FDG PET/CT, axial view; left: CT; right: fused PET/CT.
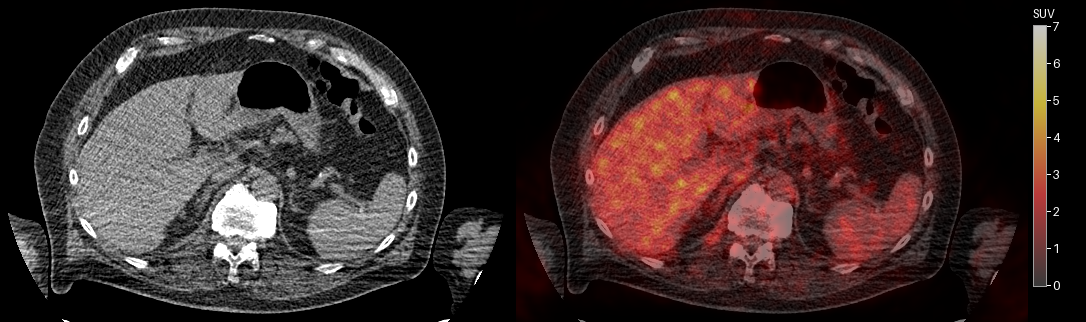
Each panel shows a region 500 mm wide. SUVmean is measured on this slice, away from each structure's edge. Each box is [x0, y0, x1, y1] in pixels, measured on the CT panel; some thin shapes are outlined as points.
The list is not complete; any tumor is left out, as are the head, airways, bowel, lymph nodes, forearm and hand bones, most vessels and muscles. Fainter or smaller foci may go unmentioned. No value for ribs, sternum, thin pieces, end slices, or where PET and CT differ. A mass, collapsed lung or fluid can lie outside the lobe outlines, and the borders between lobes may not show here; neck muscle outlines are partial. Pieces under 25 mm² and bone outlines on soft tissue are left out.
Abdomen.
Anatomy and uptake:
- Left adrenal gland: [289, 183, 299, 211]
- Right adrenal gland: [197, 183, 220, 207]
- Liver: [78, 71, 243, 251] and [226, 154, 236, 160]; SUVmean 2.6
- Pancreas: [268, 126, 296, 144]
- Spleen: [308, 174, 405, 259]; SUVmean 1.7
- Stomach: [231, 60, 320, 151]; SUVmean 0.6
- Aorta: [251, 175, 277, 199]; SUVmean 1.6
- Inferior vena cava: [212, 166, 237, 182]; SUVmean 2.3
- Portal and splenic vein: [177, 146, 219, 162] and [329, 183, 342, 193] and [346, 195, 362, 205]
- Left deep back muscles: [243, 260, 314, 296]; SUVmean 0.7
- Right deep back muscles: [166, 254, 225, 287]; SUVmean 0.7
- Vertebrae (parts of two levels): [212, 185, 254, 235] and [258, 205, 266, 221] and [259, 223, 269, 235] and [213, 243, 225, 255] and [244, 243, 258, 270] and outline 219,251 228,251 232,256 244,253 251,256 251,258 239,262 235,268 237,282 230,281 230,263 225,258 216,256
- Right ribs: [78, 117, 86, 133] and [71, 169, 76, 184] and [80, 218, 94, 236] and [126, 257, 145, 267]
- Left ribs: [377, 82, 396, 102] and [409, 148, 416, 164] and [408, 191, 416, 208] and [375, 234, 394, 251] and [317, 263, 342, 273]